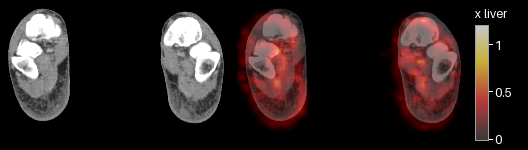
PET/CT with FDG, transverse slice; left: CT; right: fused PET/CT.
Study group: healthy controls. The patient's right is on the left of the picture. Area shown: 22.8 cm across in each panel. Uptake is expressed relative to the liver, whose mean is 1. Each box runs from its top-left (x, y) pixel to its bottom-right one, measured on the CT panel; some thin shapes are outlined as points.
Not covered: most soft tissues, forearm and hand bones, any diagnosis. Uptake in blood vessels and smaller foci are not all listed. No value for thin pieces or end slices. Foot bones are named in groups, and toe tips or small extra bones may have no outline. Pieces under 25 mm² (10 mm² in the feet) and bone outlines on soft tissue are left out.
The slice passes through the ankles or feet.
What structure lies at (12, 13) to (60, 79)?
Right tarsal bones, mean uptake 0.1 times the liver's.
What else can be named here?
Left tarsal bones: (164, 17) to (218, 82); mean uptake 0.1 times the liver's